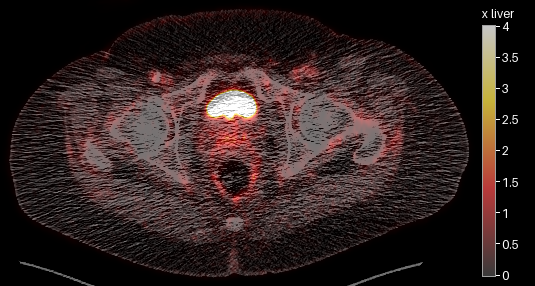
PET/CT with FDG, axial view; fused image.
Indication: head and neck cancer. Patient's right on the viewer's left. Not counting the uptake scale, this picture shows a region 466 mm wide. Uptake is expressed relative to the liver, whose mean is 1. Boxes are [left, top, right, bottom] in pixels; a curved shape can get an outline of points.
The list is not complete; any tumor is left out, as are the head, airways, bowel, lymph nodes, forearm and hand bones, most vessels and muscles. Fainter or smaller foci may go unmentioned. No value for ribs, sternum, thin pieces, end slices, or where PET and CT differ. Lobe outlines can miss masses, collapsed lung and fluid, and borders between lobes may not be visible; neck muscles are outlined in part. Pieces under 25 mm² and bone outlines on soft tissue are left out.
Pelvis.
The urinary bladder is at [213, 120, 251, 142] and [222, 97, 255, 117], peak above 4 times the liver's mean, the top of the scale. The left femoral artery is at [305, 69, 318, 78]. The right femoral artery is at [151, 72, 159, 81]. The left femoral vein is at [290, 69, 303, 80]. Right femoral vein: [162, 73, 172, 84]. Left gluteus maximus [259, 163, 392, 235]: mean uptake 0.2 times the liver's. Right gluteus maximus, [77, 170, 210, 242], mean uptake 0.2 times the liver's. Right gluteus medius at [73, 121, 87, 149]. Left iliopsoas [324, 76, 355, 103]: mean uptake 0.2 times the liver's. Right iliopsoas [116, 81, 139, 98]: mean uptake 0.2 times the liver's. Left hip bone outline 246,68 258,69 270,79 310,95 305,103 292,109 292,126 312,138 326,141 327,148 291,177 281,174 288,148 284,114 276,103 259,98 244,77 238,78: mean uptake 0.3 times the liver's. The right hip bone around the acetabulum is at outline 208,73 214,77 205,98 191,107 179,124 178,152 187,176 187,181 180,183 139,156 141,150 159,144 174,129 171,115 148,100 182,89, mean uptake 0.3 times the liver's. Coccyx or lowest sacrum at [227, 218, 242, 228]. Left femur, [298, 96, 385, 164], mean uptake 0.2 times the liver's. Right femur, [107, 101, 168, 153] and [84, 138, 110, 169], mean uptake 0.1 times the liver's.
Increased uptake in or close to the urinary bladder lies at [206, 90, 256, 119]; peak above 4 times the liver's mean, the top of the scale.